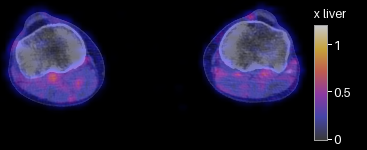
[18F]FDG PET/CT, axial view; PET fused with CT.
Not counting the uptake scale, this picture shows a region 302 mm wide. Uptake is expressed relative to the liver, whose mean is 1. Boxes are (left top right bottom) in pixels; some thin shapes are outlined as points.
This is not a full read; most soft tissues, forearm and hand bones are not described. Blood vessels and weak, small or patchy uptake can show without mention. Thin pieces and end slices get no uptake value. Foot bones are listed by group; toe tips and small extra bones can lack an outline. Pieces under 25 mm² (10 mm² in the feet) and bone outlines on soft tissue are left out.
Knee region.
On this slice:
Left tibia: (219 21 289 72); mean uptake 0.1 times the liver's
Right tibia: (15 23 85 78); mean uptake 0.1 times the liver's